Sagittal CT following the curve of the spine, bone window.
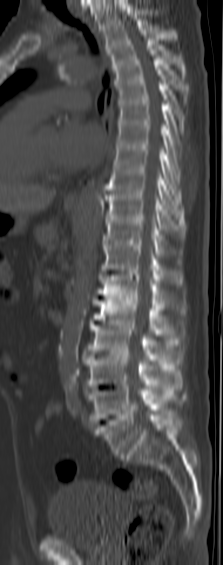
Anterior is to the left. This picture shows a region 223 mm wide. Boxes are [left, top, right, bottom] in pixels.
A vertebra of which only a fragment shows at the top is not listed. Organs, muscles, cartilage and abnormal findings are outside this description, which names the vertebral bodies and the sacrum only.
The C7 vertebra is at [83, 0, 106, 11] (cut by the top edge). The T1 vertebra is at [96, 10, 115, 29]. T2: [106, 25, 127, 44]. T3: [110, 45, 134, 64]. T4: [116, 65, 141, 84]. The T5 vertebra is at [120, 85, 146, 104]. T6: [120, 100, 148, 124]. The T7 vertebra is at [119, 125, 147, 144]. The T8 vertebra is at [115, 145, 147, 169]. The T9 vertebra is at [109, 174, 145, 194]. T10 at [109, 195, 142, 219]. The T11 vertebra is at [104, 220, 141, 244]. T12 at [102, 245, 140, 274]. L1: [100, 275, 137, 299]. The L2 vertebra is at [94, 300, 135, 324]. The L3 vertebra is at [94, 325, 130, 354]. L4: [89, 355, 126, 384]. L5: [89, 385, 132, 419]. The sacrum and coccyx are at [96, 415, 201, 534].